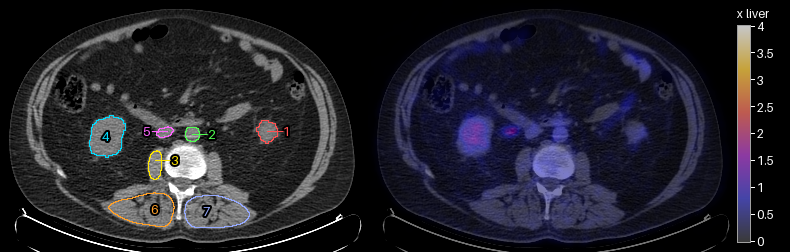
[18F]FDG PET/CT, transverse slice; CT on the left, PET fused with CT on the right.
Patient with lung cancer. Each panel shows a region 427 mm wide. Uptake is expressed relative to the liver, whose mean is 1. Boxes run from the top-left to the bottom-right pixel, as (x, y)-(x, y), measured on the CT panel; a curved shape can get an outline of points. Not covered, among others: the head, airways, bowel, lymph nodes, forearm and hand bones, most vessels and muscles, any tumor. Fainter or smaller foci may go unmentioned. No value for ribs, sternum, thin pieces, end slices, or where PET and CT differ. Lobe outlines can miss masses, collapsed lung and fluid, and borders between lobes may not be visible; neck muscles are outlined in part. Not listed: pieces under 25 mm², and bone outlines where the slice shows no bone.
Abdominal level.
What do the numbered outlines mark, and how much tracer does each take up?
1: left kidney
2: aorta
3: right psoas, mean uptake 0.4 times the liver's
4: right kidney, mean uptake 1.0 times the liver's
5: inferior vena cava
6: right deep back muscles, mean uptake 0.2 times the liver's
7: left deep back muscles, mean uptake 0.3 times the liver's
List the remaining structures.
Left psoas: (208, 155)-(220, 183); mean uptake 0.3 times the liver's
Vertebra: (165, 146)-(205, 178) and outline (169, 184) (180, 192) (184, 192) (188, 189) (192, 190) (192, 194) (184, 196) (181, 200) (179, 219) (176, 217) (178, 208) (177, 197) (170, 190)